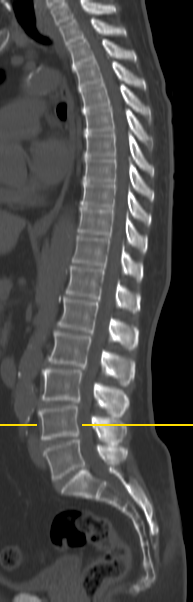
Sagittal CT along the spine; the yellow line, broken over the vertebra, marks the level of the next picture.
Level: L4.
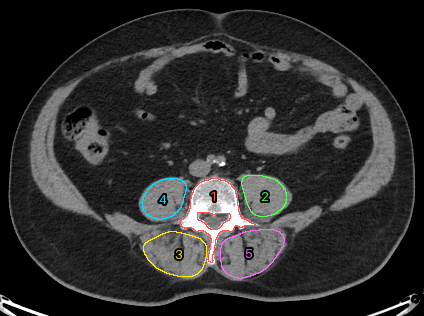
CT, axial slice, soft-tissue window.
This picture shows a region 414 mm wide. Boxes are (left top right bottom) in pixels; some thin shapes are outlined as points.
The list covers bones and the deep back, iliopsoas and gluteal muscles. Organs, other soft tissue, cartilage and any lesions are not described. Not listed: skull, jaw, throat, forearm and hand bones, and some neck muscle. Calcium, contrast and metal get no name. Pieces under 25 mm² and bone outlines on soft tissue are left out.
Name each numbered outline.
1: L4 vertebra
2: left psoas
3: right deep back muscles
4: right psoas
5: left deep back muscles